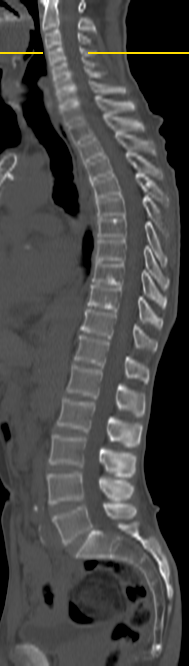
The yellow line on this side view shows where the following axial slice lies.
The slice is at C4.
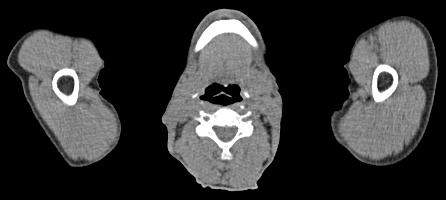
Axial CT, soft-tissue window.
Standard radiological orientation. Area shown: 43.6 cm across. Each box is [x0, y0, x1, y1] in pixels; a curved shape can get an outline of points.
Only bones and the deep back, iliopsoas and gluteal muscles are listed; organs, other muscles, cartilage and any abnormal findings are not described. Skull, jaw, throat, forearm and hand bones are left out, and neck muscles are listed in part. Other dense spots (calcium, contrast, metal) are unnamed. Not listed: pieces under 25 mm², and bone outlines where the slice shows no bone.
C4 vertebra: [196, 110, 252, 158]. Left humerus: [372, 64, 397, 101]. Right humerus: [53, 68, 78, 104].